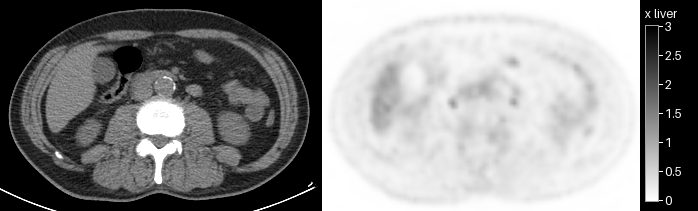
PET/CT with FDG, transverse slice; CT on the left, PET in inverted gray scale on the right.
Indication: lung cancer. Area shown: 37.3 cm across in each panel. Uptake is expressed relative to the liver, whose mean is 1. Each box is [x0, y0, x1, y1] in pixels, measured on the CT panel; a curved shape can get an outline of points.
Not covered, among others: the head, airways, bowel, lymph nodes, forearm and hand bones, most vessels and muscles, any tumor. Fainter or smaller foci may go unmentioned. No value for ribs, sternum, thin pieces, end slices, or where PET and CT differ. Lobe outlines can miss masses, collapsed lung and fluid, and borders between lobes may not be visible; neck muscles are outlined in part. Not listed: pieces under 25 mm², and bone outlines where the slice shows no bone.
Abdomen.
Anatomy and uptake:
- Gallbladder: [92, 57, 114, 82]; mean uptake 0.4 times the liver's
- Left kidney: [223, 120, 249, 142]
- Right kidney: [77, 120, 100, 144]
- Liver: [46, 43, 112, 131]; mean uptake on this slice 0.7 times the whole liver's mean
- Aorta: [154, 77, 174, 94]; mean uptake 0.9 times the liver's
- Inferior vena cava: [133, 84, 151, 99]
- Left deep back muscles: [164, 152, 220, 189]; mean uptake 0.3 times the liver's
- Right deep back muscles: [95, 153, 153, 190]; mean uptake 0.3 times the liver's
- Left psoas: [187, 105, 212, 143]; mean uptake 0.2 times the liver's
- Right psoas: [105, 105, 135, 142]; mean uptake 0.3 times the liver's
- Vertebrae (parts of two levels): [137, 103, 183, 135] and [137, 140, 145, 154] and [174, 141, 181, 152] and outline 147,143 157,149 169,144 175,147 172,152 166,153 162,158 159,183 155,180 155,157 150,152 142,154 142,149
- Right rib: [56, 152, 60, 157]